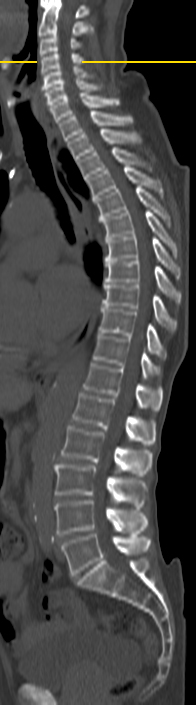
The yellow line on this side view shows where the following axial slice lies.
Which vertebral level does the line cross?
The line runs through the body of C4.
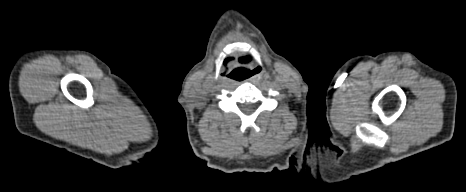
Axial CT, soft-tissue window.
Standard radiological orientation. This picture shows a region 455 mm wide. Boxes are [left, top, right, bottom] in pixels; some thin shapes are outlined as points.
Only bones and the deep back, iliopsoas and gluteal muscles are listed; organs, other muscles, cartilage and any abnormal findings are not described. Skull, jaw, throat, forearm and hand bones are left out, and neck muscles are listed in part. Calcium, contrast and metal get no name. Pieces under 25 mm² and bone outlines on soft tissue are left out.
C4 vertebra at outline 243,84 253,85 263,98 276,102 273,109 262,109 253,119 258,130 253,126 240,129 242,118 233,110 223,110 219,104 222,99 217,96 222,94 222,90 229,91 226,97 230,98 231,93 and [268, 90, 278, 95]. Left clavicle at [334, 75, 343, 85]. Left humerus at [372, 84, 405, 125]. Right humerus at [60, 73, 92, 108]. The left scapula is at [357, 124, 387, 146].